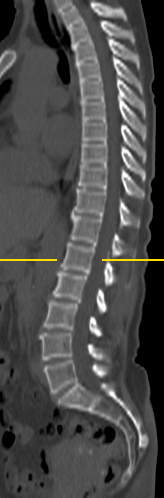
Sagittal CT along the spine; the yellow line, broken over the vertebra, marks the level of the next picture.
Level: L1.
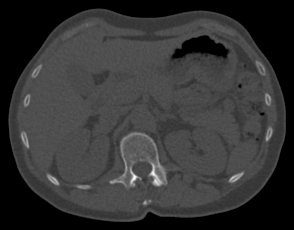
Axial CT, bone window.
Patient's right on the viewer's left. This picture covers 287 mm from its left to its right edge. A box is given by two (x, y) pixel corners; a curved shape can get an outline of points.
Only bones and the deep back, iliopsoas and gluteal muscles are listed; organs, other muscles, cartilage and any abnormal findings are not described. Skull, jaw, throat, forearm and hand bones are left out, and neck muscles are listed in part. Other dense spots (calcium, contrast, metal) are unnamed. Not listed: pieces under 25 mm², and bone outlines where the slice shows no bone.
Structures:
Part of T12: (153, 179)-(159, 184)
L1 vertebra: (110, 132)-(167, 188)
Left 8th rib: (256, 61)-(264, 74)
Left 9th rib: (265, 93)-(270, 104)
Left 10th rib: (267, 127)-(272, 140)
Left 11th rib: (230, 172)-(244, 181)
Right 8th rib: (31, 64)-(41, 77)
Right 9th rib: (23, 95)-(30, 106)
Right 10th rib: (20, 132)-(29, 146)
Right 11th rib: (46, 173)-(58, 184)
Right 12th rib: (76, 185)-(89, 188)
Left deep back muscles: (156, 175)-(212, 206)
Right deep back muscles: (74, 185)-(141, 209)
Right psoas: (114, 158)-(119, 167)